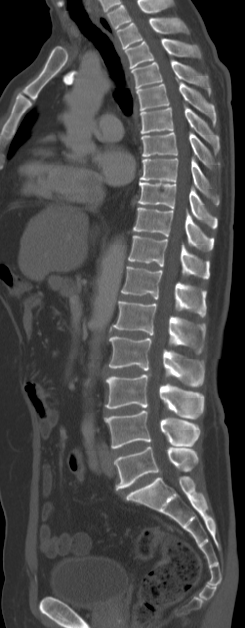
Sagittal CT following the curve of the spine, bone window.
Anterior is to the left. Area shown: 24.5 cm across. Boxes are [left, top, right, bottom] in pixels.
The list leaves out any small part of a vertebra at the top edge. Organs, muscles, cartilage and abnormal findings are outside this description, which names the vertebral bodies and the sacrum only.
Vertebral bodies, top to bottom:
- T1: [108, 8, 129, 26]
- T2: [119, 24, 141, 45]
- T3: [127, 45, 150, 65]
- T4: [134, 63, 160, 86]
- T5: [139, 86, 167, 108]
- T6: [142, 109, 172, 132]
- T7: [143, 134, 177, 155]
- T8: [143, 159, 177, 180]
- T9: [142, 184, 175, 205]
- T10: [135, 210, 172, 233]
- T11: [131, 237, 166, 262]
- T12: [123, 268, 160, 295]
- L1: [117, 302, 155, 332]
- L2: [110, 337, 149, 367]
- L3: [108, 377, 146, 408]
- L4: [108, 413, 149, 447]
- L5: [116, 449, 156, 486]
- Sacrum and coccyx: [126, 475, 222, 614]